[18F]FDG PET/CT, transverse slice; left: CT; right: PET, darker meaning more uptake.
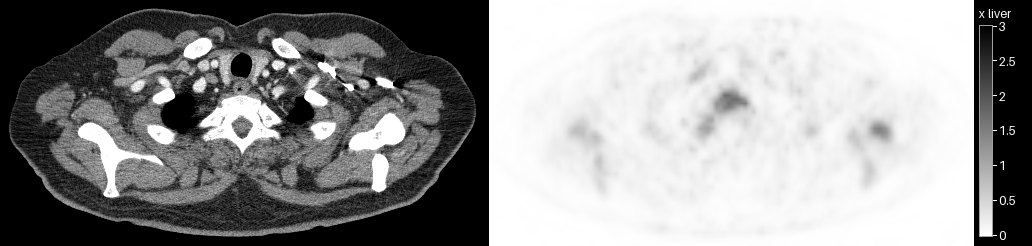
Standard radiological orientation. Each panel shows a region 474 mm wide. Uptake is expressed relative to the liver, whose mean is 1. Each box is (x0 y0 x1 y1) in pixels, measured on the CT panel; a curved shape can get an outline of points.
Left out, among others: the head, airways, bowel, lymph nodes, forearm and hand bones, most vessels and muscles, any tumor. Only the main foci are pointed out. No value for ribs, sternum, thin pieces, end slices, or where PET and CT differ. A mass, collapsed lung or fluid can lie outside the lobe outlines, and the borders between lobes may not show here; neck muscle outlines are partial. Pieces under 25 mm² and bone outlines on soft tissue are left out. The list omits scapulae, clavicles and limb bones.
Lower neck and top of the chest.
[{"structure": "left upper lobe", "location": "(288 99 312 122)"}, {"structure": "right upper lobe", "location": "(162 96 195 130)"}, {"structure": "left deep back muscles", "location": "(247 140 283 172)", "uptake": "mean uptake 0.1 times the liver's"}, {"structure": "right deep back muscles", "location": "(202 140 237 175)", "uptake": "mean uptake 0.2 times the liver's"}, {"structure": "vertebrae (parts of two levels)", "location": "(222 96 260 113) and outline 255,114 265,128 277,132 278,138 259,136 243,150 226,136 205,141 204,134 218,128 227,116 235,117 231,128 239,139 244,139 253,127 247,116", "uptake": "mean uptake 1.0 times the liver's"}, {"structure": "right ribs", "location": "(153 89 174 102) and (202 107 222 125) and (148 126 171 142)"}, {"structure": "left ribs", "location": "(305 91 326 105) and (261 106 278 124) and (313 123 334 138)"}]